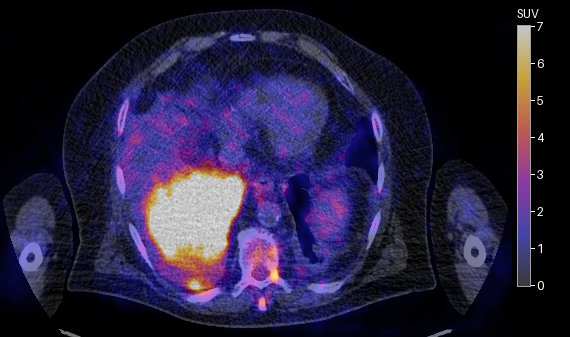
FDG PET/CT, axial view; PET fused with CT.
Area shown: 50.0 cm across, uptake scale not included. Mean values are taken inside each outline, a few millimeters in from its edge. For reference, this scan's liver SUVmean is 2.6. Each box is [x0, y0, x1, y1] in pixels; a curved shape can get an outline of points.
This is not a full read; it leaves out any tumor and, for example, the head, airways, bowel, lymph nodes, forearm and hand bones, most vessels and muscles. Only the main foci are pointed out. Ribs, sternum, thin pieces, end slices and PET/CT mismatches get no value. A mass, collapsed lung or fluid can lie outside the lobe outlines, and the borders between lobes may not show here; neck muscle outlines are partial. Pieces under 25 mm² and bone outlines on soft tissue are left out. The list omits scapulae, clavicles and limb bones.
Level of the lung bases and upper abdomen.
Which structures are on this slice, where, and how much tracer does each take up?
Anatomy and uptake:
Left lower lobe: [284, 175, 316, 262] and [368, 171, 376, 181]; SUVmean about 0.7, well below the liver
Left upper lobe: [346, 120, 376, 170]; SUVmean about 0.9, well below the liver
Spleen: [314, 189, 347, 236]
Myocardium: [264, 83, 330, 159]; SUVmean about 1.3, below the liver
Right atrium: [211, 114, 247, 145]; SUVmean about 1.6, below the liver
Left ventricle: [280, 94, 320, 144]; SUVmean about 1.5, below the liver
Right ventricle: [231, 74, 308, 122]; SUVmean about 1.3, below the liver
Aorta: [257, 200, 280, 227]; SUVmean about 1.5, below the liver
Inferior vena cava: [218, 145, 243, 167]; SUVmean about 1.6, below the liver
Left deep back muscles: [268, 288, 313, 308]; SUVmean about 0.9
Right deep back muscles: [211, 289, 256, 310]; SUVmean about 1.0
Sternum: [232, 34, 253, 40]
Vertebrae (parts of two levels): [232, 230, 291, 296] and [259, 297, 264, 310]; SUVmean about 2.9
Right ribs: [118, 100, 128, 133] and [117, 168, 123, 193] and [129, 225, 153, 268] and [188, 288, 219, 301]
Left ribs: [338, 71, 353, 91] and [372, 112, 382, 142] and [377, 165, 384, 191] and [366, 212, 379, 248] and [308, 282, 340, 292]
Increased uptake in the chest, right of the midline covers [143, 162, 246, 293] (peak over SUV 7, where the scale ends).